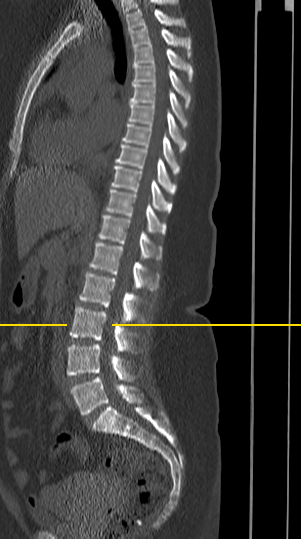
The yellow line on this side view shows where the following axial slice lies.
The slice is at L3.
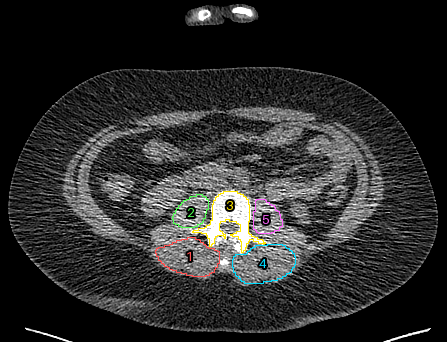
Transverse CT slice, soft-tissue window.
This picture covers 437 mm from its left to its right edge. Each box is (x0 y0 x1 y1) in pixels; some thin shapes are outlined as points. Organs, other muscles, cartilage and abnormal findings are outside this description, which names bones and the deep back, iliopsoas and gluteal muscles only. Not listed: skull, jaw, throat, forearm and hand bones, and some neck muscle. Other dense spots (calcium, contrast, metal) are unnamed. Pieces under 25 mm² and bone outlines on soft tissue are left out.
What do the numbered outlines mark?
1: right deep back muscles
2: right psoas
3: L3 vertebra
4: left deep back muscles
5: left psoas
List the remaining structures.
Part of L2: (235 244 239 249)